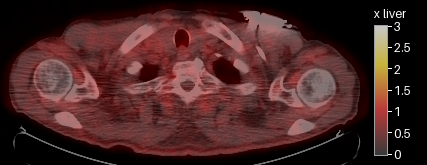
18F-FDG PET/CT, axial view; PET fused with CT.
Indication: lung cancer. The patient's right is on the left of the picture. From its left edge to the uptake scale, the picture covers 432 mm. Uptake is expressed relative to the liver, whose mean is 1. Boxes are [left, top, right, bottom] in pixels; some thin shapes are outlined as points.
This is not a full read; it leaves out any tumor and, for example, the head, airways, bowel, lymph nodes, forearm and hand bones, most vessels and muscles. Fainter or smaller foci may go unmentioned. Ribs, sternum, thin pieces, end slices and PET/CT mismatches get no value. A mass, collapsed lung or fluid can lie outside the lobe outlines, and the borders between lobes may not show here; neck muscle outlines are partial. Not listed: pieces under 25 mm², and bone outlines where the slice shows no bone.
Level of the thoracic inlet.
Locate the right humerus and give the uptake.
At [34, 59, 72, 102]; mean uptake 0.3 times the liver's.
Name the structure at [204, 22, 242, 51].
Left clavicle, mean uptake 0.5 times the liver's.
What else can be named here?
Right upper lobe: [143, 69, 153, 78]
Right ribs: [128, 62, 142, 74] and [127, 80, 163, 93]
Vertebrae (parts of two levels): [172, 59, 201, 75] and [156, 74, 216, 102]; mean uptake 0.5 times the liver's
Left ribs: [233, 57, 250, 72] and outline 204,71 227,86 244,85 255,79 258,86 245,94 235,92 227,86 218,88 203,75
Right deep back muscles: [157, 95, 181, 119]; mean uptake 0.6 times the liver's
Right clavicle: outline 144,25 154,26 155,29 127,52 122,53 120,50 125,41
Left upper lobe: [214, 61, 236, 82]
Left scapula: [269, 77, 314, 139]; mean uptake 0.5 times the liver's
Right scapula: [55, 71, 98, 127]; mean uptake 0.5 times the liver's
Left deep back muscles: [192, 96, 217, 122]; mean uptake 0.6 times the liver's
Left thyroid lobe: [188, 28, 201, 49]
Right thyroid lobe: [162, 25, 180, 52]
Left humerus: [296, 68, 335, 109]; mean uptake 0.2 times the liver's